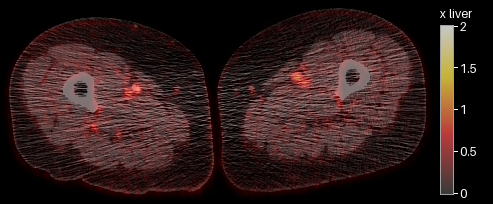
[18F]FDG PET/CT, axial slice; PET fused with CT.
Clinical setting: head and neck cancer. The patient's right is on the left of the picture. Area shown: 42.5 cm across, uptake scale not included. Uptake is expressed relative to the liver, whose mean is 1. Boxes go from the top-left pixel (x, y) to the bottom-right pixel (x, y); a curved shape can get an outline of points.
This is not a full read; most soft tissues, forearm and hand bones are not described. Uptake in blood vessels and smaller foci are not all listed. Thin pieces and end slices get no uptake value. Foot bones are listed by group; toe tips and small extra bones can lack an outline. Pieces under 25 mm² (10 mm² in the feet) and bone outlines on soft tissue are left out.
Thigh level.
[{"structure": "left femur", "location": "(335, 59) to (369, 99)", "uptake": "mean uptake 0.1 times the liver's"}, {"structure": "right femur", "location": "(62, 72) to (97, 112)", "uptake": "mean uptake 0.1 times the liver's"}]